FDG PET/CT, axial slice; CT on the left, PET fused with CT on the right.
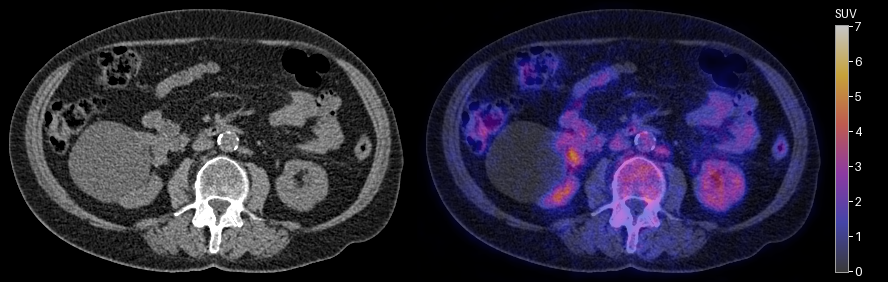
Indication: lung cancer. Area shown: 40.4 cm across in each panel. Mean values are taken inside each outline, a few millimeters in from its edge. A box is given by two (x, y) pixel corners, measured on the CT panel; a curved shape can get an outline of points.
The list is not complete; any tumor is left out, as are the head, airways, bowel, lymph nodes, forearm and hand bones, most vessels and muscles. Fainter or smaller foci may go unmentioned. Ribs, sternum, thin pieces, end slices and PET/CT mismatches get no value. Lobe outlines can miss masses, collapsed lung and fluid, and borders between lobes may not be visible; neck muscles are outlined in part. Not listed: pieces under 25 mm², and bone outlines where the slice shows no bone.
Abdomen.
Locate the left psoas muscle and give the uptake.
At (249, 164)-(268, 208); mean SUV 1.0.
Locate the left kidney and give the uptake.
At (276, 159)-(328, 209); mean SUV 2.7.
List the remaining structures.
IVC: (192, 138)-(212, 151)
Left paraspinal muscles: (224, 221)-(281, 257); mean SUV 0.9
Right kidney: (99, 124)-(166, 208); mean SUV 1.4
Right paraspinal muscles: (149, 218)-(206, 254); mean SUV 0.9
Vertebrae (parts of two levels): (175, 156)-(257, 226) and outline (209, 212) (214, 215) (216, 227) (225, 213) (231, 216) (235, 224) (221, 227) (220, 243) (215, 252) (210, 251) (210, 227) (199, 226) (202, 216); mean SUV 2.7
Right psoas muscle: (169, 163)-(188, 203); mean SUV 1.0
Aorta: (218, 132)-(238, 151); mean SUV 2.2
Increased uptake in or close to the right kidney lies at (151, 150)-(159, 160); SUV up to 5.2 here.